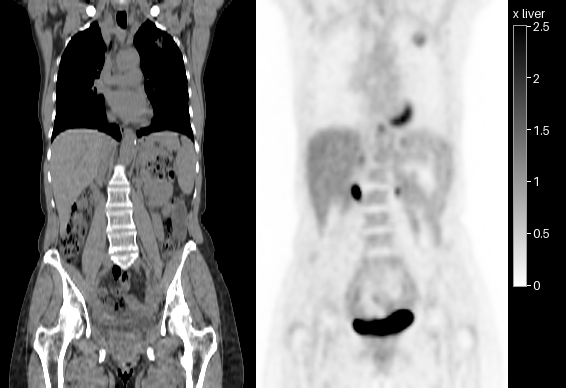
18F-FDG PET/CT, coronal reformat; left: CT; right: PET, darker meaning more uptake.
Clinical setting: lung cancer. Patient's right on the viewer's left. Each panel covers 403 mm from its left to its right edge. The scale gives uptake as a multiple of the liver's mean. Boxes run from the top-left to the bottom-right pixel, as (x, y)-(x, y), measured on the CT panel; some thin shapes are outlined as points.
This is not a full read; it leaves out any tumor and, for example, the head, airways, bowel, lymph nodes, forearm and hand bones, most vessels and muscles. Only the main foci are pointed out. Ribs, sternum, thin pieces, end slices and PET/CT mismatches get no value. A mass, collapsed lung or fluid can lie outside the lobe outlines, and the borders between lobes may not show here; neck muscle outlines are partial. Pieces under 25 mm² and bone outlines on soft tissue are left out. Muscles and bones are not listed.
The plane lies in the middle of the trunk.
Structures:
Urinary bladder: (98, 313)-(154, 334); peak above 2.5 times the liver's mean, the top of the scale
Liver: (51, 131)-(105, 234) and (110, 141)-(113, 146); here 1.0 times the whole liver's mean
Left lower lobe: (137, 94)-(192, 140); mean uptake 0.2 times the liver's
Right lower lobe: (52, 100)-(120, 140); mean uptake 0.2 times the liver's
Right middle lobe: (56, 81)-(103, 105); mean uptake 0.2 times the liver's
Left upper lobe: (134, 19)-(187, 105); mean uptake 0.2 times the liver's
Right upper lobe: (56, 22)-(105, 87); mean uptake 0.2 times the liver's
Pancreas: (140, 153)-(154, 165)
Spleen: (155, 131)-(195, 193); mean uptake 0.7 times the liver's
Stomach: (142, 138)-(155, 152); mean uptake 0.9 times the liver's
Myocardium: (138, 110)-(152, 127); peak above 2.5 times the liver's mean, the top of the scale
Left atrium: (108, 91)-(144, 121); mean uptake 0.7 times the liver's
Right atrium: (108, 113)-(113, 118)
Aorta: (119, 131)-(136, 165) and (117, 50)-(138, 68); mean uptake 0.8 times the liver's
Left iliac artery: (143, 263)-(144, 268)
Right iliac artery: (92, 266)-(106, 290)
Left iliac vein: (154, 282)-(160, 299) and (133, 260)-(142, 268)
Right iliac vein: (103, 253)-(110, 268)
Right external iliac vein: (89, 294)-(94, 306)
Inferior vena cava: (99, 138)-(110, 177) and (109, 119)-(113, 121)
Pulmonary artery: (108, 69)-(141, 83); mean uptake 0.7 times the liver's
There is also increased uptake at (95, 185)-(104, 199) (peak above 2.5 times the liver's mean, the top of the scale).